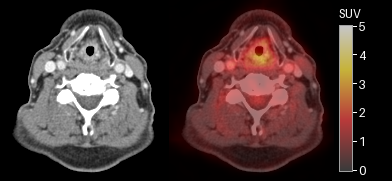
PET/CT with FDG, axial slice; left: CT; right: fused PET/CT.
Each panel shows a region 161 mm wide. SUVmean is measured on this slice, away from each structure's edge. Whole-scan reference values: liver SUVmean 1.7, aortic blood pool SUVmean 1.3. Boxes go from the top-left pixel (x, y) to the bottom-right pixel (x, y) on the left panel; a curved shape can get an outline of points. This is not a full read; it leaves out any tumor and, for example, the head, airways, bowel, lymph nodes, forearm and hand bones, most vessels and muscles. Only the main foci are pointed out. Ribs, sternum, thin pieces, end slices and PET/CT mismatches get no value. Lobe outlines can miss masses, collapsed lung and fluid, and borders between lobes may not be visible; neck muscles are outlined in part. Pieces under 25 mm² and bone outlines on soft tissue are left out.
The slice passes through the middle of the neck.
Left deep back muscles (part) at (98, 119) to (113, 135). Right deep back muscles (part): (53, 118) to (73, 135). The cervical vertebrae (parts of two levels) are at (56, 73) to (117, 95) and outline (62, 90) (69, 90) (80, 107) (88, 111) (99, 106) (108, 90) (117, 91) (118, 97) (115, 103) (108, 100) (90, 116) (84, 133) (84, 114) (72, 100) (67, 101) (59, 97) and (58, 96) to (66, 103), SUVmean 1.0.
Focal uptake in the middle of the neck, near the midline, in front of the spine, at (83, 54) to (98, 64): peak SUV 3.2 in this picture.